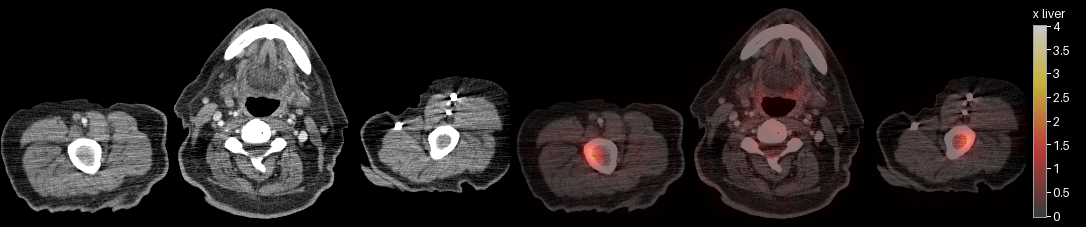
PET/CT with FDG, transverse slice; left: CT; right: fused PET/CT.
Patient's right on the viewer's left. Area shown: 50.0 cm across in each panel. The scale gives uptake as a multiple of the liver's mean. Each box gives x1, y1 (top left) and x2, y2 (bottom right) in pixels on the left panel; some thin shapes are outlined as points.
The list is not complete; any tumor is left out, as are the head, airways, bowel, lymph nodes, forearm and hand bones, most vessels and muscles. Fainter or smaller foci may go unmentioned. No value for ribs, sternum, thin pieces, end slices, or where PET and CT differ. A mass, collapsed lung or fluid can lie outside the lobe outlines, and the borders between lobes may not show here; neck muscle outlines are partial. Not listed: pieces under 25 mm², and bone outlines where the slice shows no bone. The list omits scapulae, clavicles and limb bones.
Level of the middle cervical spine.
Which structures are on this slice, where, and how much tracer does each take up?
Cervical vertebrae (parts of two levels): x1=244 y1=119 x2=268 y2=141 and x1=241 y1=131 x2=247 y2=139 and x1=226 y1=137 x2=240 y2=149 and x1=272 y1=137 x2=285 y2=144 and x1=266 y1=143 x2=285 y2=155 and x1=231 y1=147 x2=245 y2=153 and x1=252 y1=157 x2=263 y2=170; mean uptake 0.5 times the liver's
A focus of increased uptake lies in the right arm or shoulder, at x1=70 y1=146 x2=83 y2=162; peak uptake 2.0 times the liver's mean. Focal uptake in the left arm or shoulder, at x1=444 y1=134 x2=456 y2=147: peak uptake 1.9 times the liver's mean.